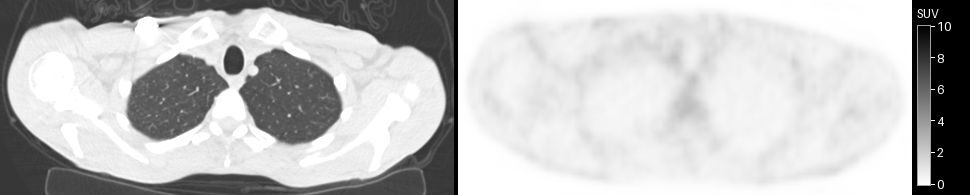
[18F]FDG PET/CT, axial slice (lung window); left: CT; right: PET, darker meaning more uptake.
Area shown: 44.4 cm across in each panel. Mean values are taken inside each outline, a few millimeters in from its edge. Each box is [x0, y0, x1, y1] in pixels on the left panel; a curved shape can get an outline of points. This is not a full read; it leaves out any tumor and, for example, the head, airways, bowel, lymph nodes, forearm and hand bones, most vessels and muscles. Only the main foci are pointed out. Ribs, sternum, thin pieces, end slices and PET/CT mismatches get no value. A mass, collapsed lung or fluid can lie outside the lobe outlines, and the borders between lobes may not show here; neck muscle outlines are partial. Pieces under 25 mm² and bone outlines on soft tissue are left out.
Chest.
[{"structure": "upper lobe of the left lung", "location": "[239, 48, 341, 144]", "uptake": "mean SUV 0.5"}, {"structure": "upper lobe of the right lung", "location": "[127, 54, 227, 140]", "uptake": "mean SUV 0.5"}, {"structure": "left paraspinal muscles", "location": "[232, 142, 261, 166]", "uptake": "mean SUV 0.7"}, {"structure": "right paraspinal muscles", "location": "[188, 139, 221, 163]", "uptake": "mean SUV 0.6"}, {"structure": "left clavicle", "location": "[250, 14, 289, 43]", "uptake": "mean SUV 1.2"}, {"structure": "right clavicle", "location": "[176, 19, 217, 48]", "uptake": "mean SUV 1.2"}, {"structure": "left humerus", "location": "[403, 82, 418, 102]"}, {"structure": "right humerus", "location": "[29, 52, 73, 102]", "uptake": "mean SUV 0.5"}, {"structure": "left scapula", "location": "outline 391,94 399,95 407,102 409,114 405,119 393,120 388,125 389,140 377,168 369,169 374,148 367,141 353,146 337,159 300,164 308,157 330,154 353,141", "uptake": "mean SUV 1.0"}, {"structure": "right scapula", "location": "outline 74,85 82,96 102,107 96,119 148,162 139,162 89,120 75,118 68,110 55,108 53,103 and [61, 120, 82, 157]", "uptake": "mean SUV 0.9"}, {"structure": "vertebrae (parts of two levels)", "location": "[213, 90, 244, 120] and [210, 124, 221, 132] and [233, 125, 246, 134] and [192, 133, 207, 143] and [245, 138, 261, 150] and [224, 156, 229, 164]", "uptake": "mean SUV 2.2"}, {"structure": "right ribs", "location": "[156, 48, 180, 63] and [119, 81, 130, 97] and [118, 114, 127, 129] and outline 198,127 184,144 164,150 151,150 147,146 171,141"}, {"structure": "left ribs", "location": "[285, 45, 309, 58] and [335, 74, 344, 90] and [341, 108, 351, 120] and [248, 124, 273, 146] and [307, 135, 332, 150]"}]